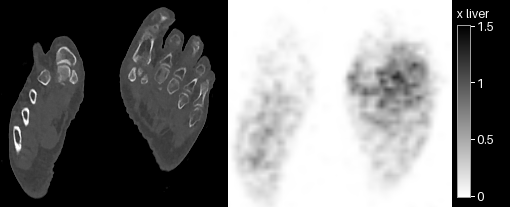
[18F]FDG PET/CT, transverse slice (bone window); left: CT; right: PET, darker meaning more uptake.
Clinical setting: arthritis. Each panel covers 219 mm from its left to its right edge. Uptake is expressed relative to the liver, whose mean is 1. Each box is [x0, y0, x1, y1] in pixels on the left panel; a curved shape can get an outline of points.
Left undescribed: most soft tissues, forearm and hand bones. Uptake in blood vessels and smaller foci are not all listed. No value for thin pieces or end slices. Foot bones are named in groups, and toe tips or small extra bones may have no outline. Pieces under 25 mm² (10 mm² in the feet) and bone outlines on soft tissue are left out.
Ankle or foot level.
Outlined structures:
- Left metatarsal bones: [154, 65, 182, 93] and [129, 64, 148, 83] and [179, 87, 190, 109] and [191, 116, 193, 124] and [195, 107, 198, 110]; overlapped by the focus
- Right metatarsal bones: [56, 62, 76, 84] and [22, 88, 36, 126] and [13, 124, 22, 152] and [39, 68, 52, 84]; mean uptake 0.1 times the liver's
- Left toe bones: outline 162,16 165,18 159,22 154,33 150,63 134,61 132,58 143,34 and [186, 67, 204, 90] and [195, 84, 207, 107] and [162, 51, 171, 67] and [175, 67, 185, 76] and [172, 36, 179, 44] and [194, 42, 198, 49]; mean uptake 0.2 times the liver's outside the focus
- Right toe bones: [57, 44, 75, 63]; mean uptake 0.1 times the liver's
Focal uptake at the edge of the left metatarsal bones, at [150, 70, 188, 96]: peak uptake 1.2 times the liver's mean. A focus of increased uptake lies at the edge of the left toe bones, at [180, 63, 190, 71]; peak uptake 1.1 times the liver's mean. Focal uptake in the left ankle or foot, next to the left metatarsal bones, at [152, 78, 158, 85]: peak uptake 1.0 times the liver's mean. Blood vessels and other physiologic uptake can look like this, as can disease.